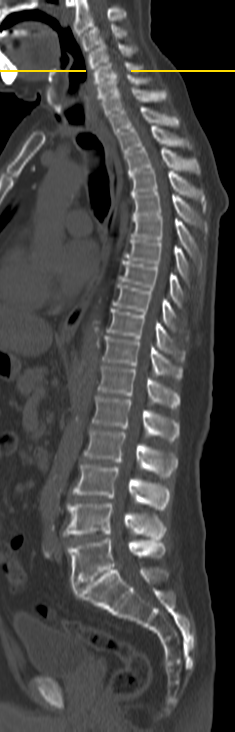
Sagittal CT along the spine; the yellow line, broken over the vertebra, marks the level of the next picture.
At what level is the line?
Level: C5.
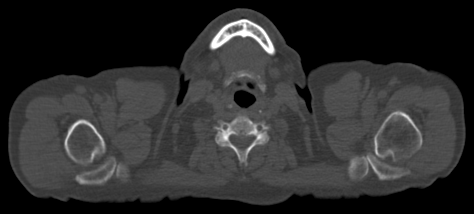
Transverse CT slice, bone window.
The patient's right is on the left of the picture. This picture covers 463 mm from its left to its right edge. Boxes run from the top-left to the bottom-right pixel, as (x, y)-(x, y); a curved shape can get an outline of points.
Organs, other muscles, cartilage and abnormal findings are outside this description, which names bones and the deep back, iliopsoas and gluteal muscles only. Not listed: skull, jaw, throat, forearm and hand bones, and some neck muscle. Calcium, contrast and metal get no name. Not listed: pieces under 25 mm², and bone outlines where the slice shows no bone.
[{"structure": "C5 vertebra", "location": "(214, 116)-(270, 164)"}, {"structure": "left clavicle", "location": "(347, 156)-(368, 178)"}, {"structure": "right clavicle", "location": "(116, 163)-(128, 179)"}, {"structure": "left humerus", "location": "(373, 110)-(422, 163)"}, {"structure": "right humerus", "location": "(64, 119)-(106, 167)"}, {"structure": "left scapula", "location": "(366, 153)-(409, 180)"}, {"structure": "right scapula", "location": "(75, 157)-(116, 184)"}, {"structure": "left deep back muscles (part)", "location": "(251, 148)-(268, 169)"}, {"structure": "right deep back muscles (part)", "location": "(211, 156)-(230, 171)"}]